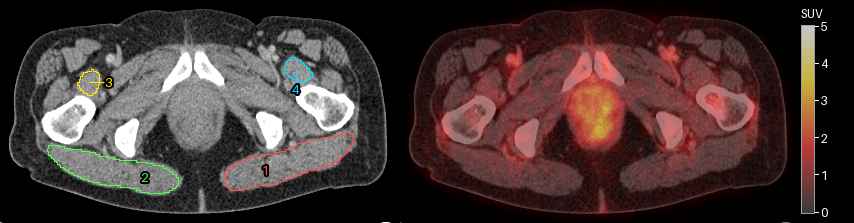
FDG PET/CT, axial view; left: CT; right: fused PET/CT.
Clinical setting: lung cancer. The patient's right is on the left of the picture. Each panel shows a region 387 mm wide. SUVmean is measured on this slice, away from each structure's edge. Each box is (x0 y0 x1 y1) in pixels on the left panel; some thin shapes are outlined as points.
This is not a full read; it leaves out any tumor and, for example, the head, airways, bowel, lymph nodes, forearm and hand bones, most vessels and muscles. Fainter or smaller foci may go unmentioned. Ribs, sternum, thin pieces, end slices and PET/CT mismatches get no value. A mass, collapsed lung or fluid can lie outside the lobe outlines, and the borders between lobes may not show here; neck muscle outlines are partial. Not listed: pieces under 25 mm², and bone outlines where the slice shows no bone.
Pelvic level.
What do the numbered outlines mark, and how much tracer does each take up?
1: left gluteus maximus, SUVmean 0.6
2: right gluteus maximus, SUVmean 0.6
3: right iliopsoas, SUVmean 0.9
4: left iliopsoas, SUVmean 0.8
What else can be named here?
Left ischium: (256 112 281 148); SUVmean 1.1
Left pubic bone: (194 51 224 87); SUVmean 1.6
Right ischium: (114 119 138 156); SUVmean 1.0
Right pubic bone: (160 52 190 91); SUVmean 1.4
Left femur: (296 85 353 130); SUVmean 1.0
Right femur: (43 96 94 143); SUVmean 0.7